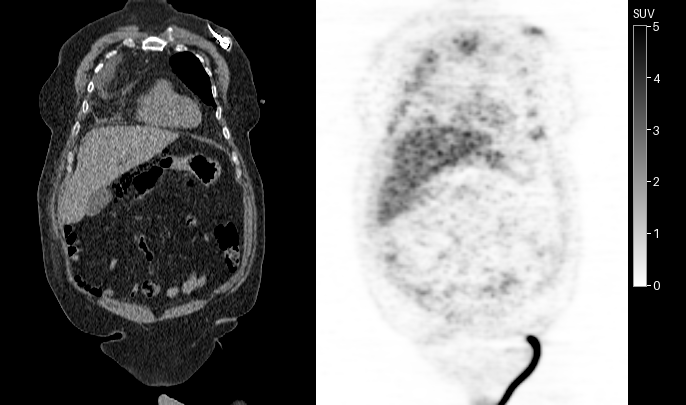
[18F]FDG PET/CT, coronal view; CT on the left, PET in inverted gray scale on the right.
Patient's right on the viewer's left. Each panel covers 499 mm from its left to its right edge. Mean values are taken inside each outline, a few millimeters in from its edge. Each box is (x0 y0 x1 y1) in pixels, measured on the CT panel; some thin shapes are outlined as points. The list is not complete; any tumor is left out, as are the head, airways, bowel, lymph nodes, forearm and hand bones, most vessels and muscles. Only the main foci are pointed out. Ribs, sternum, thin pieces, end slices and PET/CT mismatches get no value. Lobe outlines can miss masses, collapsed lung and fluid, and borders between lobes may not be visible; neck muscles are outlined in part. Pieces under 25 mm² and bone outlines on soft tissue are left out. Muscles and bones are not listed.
The plane lies in the front part of the trunk.
[{"structure": "gallbladder", "location": "(85 189 111 216)", "uptake": "mean SUV 1.8"}, {"structure": "liver", "location": "(58 126 177 224)", "uptake": "mean SUV 2.6"}, {"structure": "upper lobe of the left lung", "location": "(169 52 213 106)", "uptake": "mean SUV 0.5"}, {"structure": "stomach with its contents", "location": "(163 154 220 185)", "uptake": "mean SUV 0.9"}, {"structure": "heart muscle", "location": "(167 96 201 128)", "uptake": "mean SUV 1.2"}, {"structure": "left ventricle", "location": "(176 101 196 125)", "uptake": "mean SUV 1.2"}, {"structure": "right ventricle", "location": "(136 79 177 128)", "uptake": "mean SUV 1.2"}]
Further areas of uptake in the abdomen or pelvis: (182 336 223 404); peak above the display maximum of SUV 5.